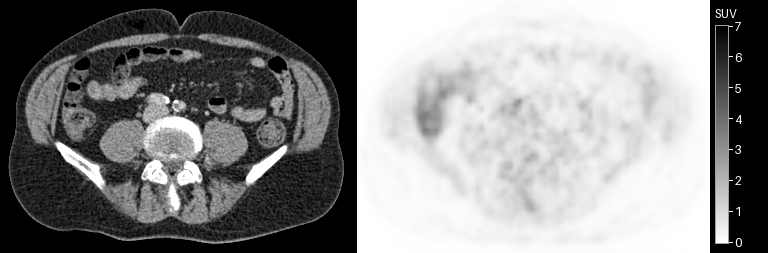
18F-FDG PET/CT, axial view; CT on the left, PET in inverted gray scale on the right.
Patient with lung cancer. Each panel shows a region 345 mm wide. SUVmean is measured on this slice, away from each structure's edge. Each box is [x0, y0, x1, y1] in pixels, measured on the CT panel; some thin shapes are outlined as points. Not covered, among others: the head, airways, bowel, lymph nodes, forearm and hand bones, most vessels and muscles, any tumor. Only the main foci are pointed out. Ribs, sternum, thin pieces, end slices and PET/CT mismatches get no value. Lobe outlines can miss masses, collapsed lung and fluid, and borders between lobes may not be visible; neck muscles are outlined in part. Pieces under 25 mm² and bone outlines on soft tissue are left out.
Level of the iliac crests.
| Structure | Location | Uptake |
|---|---|---|
| left common iliac artery | [173, 100, 186, 112] | - |
| right common iliac artery | [147, 93, 169, 104] | - |
| left common iliac vein | [159, 107, 167, 115] | - |
| right common iliac vein | [143, 107, 159, 122] | - |
| left deep back muscles | [180, 183, 238, 223] | SUVmean about 0.7 |
| right deep back muscles | [110, 180, 166, 219] | SUVmean about 0.8 |
| left psoas | [205, 120, 244, 161] | SUVmean about 0.8 |
| right psoas | [100, 120, 141, 161] | SUVmean about 0.9 |
| left ilium | outline 284,145 287,147 286,152 258,178 247,184 245,180 254,165 | - |
| right ilium | outline 54,142 61,142 98,167 104,180 102,189 75,164 66,161 | SUVmean about 1.0 |
| vertebrae (parts of two levels) | outline 170,117 189,120 198,128 201,139 199,149 193,136 186,130 167,126 159,126 158,129 151,127 157,120 and [142, 160, 161, 179] and [185, 162, 201, 181] and [150, 170, 166, 182] and [177, 170, 193, 184] and [171, 187, 178, 206] | SUVmean about 1.4 |